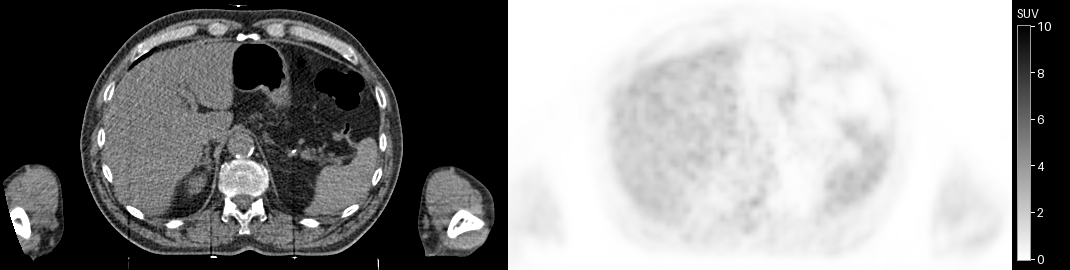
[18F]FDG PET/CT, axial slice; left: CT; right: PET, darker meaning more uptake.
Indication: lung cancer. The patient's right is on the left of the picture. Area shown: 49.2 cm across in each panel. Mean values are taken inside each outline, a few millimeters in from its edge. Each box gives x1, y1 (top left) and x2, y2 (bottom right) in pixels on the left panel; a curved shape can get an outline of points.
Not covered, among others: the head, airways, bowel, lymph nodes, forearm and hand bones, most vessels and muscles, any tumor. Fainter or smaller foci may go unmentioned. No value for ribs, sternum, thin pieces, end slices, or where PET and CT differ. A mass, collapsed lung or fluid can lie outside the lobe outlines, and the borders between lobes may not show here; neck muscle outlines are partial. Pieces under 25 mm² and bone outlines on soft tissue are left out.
Abdominal level.
Anatomy and uptake:
- Right adrenal gland: x1=200 y1=147 x2=211 y2=172
- Right kidney: x1=188 y1=176 x2=205 y2=193
- Liver: x1=103 y1=42 x2=237 y2=213; SUVmean about 1.9
- Right middle lobe: x1=135 y1=53 x2=148 y2=63
- Spleen: x1=304 y1=138 x2=376 y2=215; SUVmean about 2.0, similar to the liver
- Stomach: x1=232 y1=42 x2=291 y2=110; SUVmean about 0.5, well below the liver
- Aorta: x1=228 y1=133 x2=253 y2=157; SUVmean about 1.1, below the liver
- Inferior vena cava: x1=201 y1=130 x2=214 y2=143
- Portal and splenic vein: x1=181 y1=88 x2=197 y2=110 and x1=301 y1=150 x2=320 y2=161 and x1=331 y1=158 x2=340 y2=163
- Left deep back muscles: x1=252 y1=216 x2=305 y2=243; SUVmean about 0.7
- Right deep back muscles: x1=181 y1=214 x2=236 y2=241; SUVmean about 1.0
- Left humerus: x1=448 y1=210 x2=483 y2=238; SUVmean about 0.6
- Right humerus: x1=10 y1=207 x2=30 y2=238; SUVmean about 1.0
- Vertebrae (parts of two levels): x1=232 y1=161 x2=242 y2=164 and x1=246 y1=161 x2=260 y2=170 and x1=221 y1=199 x2=234 y2=220 and x1=252 y1=201 x2=265 y2=220 and outline 232,208 241,214 247,213 252,208 260,211 248,221 247,227 250,231 248,234 240,234 240,222 234,215 226,213
- Right ribs: x1=132 y1=44 x2=148 y2=60 and x1=104 y1=84 x2=113 y2=101 and x1=98 y1=130 x2=103 y2=147 and x1=103 y1=167 x2=111 y2=181 and x1=127 y1=207 x2=143 y2=218 and x1=167 y1=221 x2=182 y2=227
- Left ribs: x1=345 y1=48 x2=356 y2=63 and x1=375 y1=88 x2=385 y2=107 and x1=380 y1=134 x2=385 y2=150 and x1=372 y1=170 x2=380 y2=184 and x1=341 y1=205 x2=357 y2=217 and x1=300 y1=219 x2=317 y2=226